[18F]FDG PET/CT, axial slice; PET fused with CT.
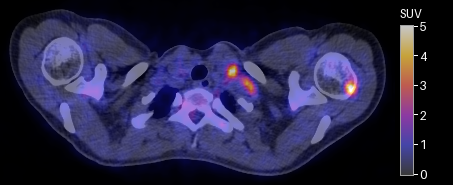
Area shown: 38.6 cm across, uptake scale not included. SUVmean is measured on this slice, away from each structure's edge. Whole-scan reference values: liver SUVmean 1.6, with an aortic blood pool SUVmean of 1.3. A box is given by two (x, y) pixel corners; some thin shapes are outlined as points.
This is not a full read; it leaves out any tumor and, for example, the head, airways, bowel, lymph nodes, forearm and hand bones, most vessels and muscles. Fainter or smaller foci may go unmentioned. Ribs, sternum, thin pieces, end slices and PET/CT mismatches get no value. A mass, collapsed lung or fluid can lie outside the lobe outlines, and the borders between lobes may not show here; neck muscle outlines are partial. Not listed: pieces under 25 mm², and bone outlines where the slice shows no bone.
Lower neck and top of the chest.
[{"structure": "left upper lobe", "location": "(222, 96)-(232, 110)"}, {"structure": "right upper lobe", "location": "(153, 88)-(175, 115)"}, {"structure": "left thyroid lobe", "location": "(203, 61)-(213, 69)"}, {"structure": "right thyroid lobe", "location": "(187, 61)-(202, 71)"}, {"structure": "left deep back muscles", "location": "(199, 127)-(224, 149)", "uptake": "SUVmean about 0.6"}, {"structure": "right deep back muscles", "location": "(159, 124)-(189, 146)", "uptake": "SUVmean about 0.7"}, {"structure": "left clavicle", "location": "(244, 61)-(265, 83)"}, {"structure": "right clavicle", "location": "(123, 62)-(147, 86)"}, {"structure": "left humerus", "location": "(314, 53)-(356, 99)", "uptake": "SUVmean about 0.8 outside the focus"}, {"structure": "right humerus", "location": "(41, 37)-(82, 86)", "uptake": "SUVmean about 0.5"}, {"structure": "left scapula", "location": "(289, 73)-(328, 109) and (312, 115)-(330, 143)", "uptake": "SUVmean about 0.9"}, {"structure": "right scapula", "location": "(62, 65)-(105, 100) and (60, 103)-(74, 132)", "uptake": "SUVmean about 1.0"}, {"structure": "vertebrae (parts of two levels)", "location": "(185, 89)-(212, 101) and outline (183, 102) (194, 107) (209, 107) (214, 115) (227, 121) (232, 129) (223, 131) (210, 121) (200, 123) (206, 113) (198, 108) (187, 112) (190, 123) (195, 127) (193, 129) (182, 121) (168, 120) (182, 108)"}, {"structure": "right ribs", "location": "(142, 93)-(154, 103) and (173, 95)-(181, 105) and (132, 113)-(152, 127)"}, {"structure": "left ribs", "location": "(238, 99)-(252, 110) and (232, 117)-(241, 127)"}]
A focus of increased uptake lies at the edge of the left humerus, at (347, 84)-(356, 94); peak over SUV 5, where the scale ends. There is a focus of increased uptake in the lower neck or upper chest, left of the midline (peak over SUV 5, where the scale ends), at (227, 64)-(237, 77). A focus of increased uptake lies in the lower neck or upper chest, left of the midline, at (243, 78)-(253, 92); peak SUV 3.9 in this picture.